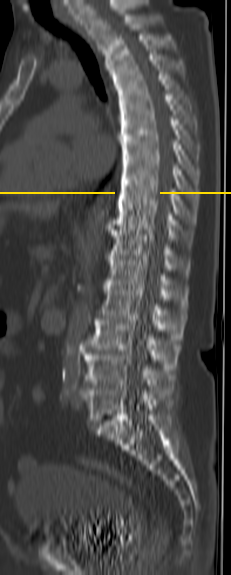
Sagittal CT along the spine; the yellow line, broken over the vertebra, marks the level of the next picture.
The line crosses the T10 vertebral body.
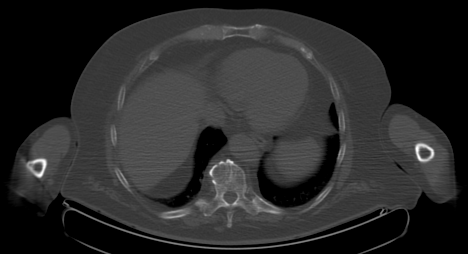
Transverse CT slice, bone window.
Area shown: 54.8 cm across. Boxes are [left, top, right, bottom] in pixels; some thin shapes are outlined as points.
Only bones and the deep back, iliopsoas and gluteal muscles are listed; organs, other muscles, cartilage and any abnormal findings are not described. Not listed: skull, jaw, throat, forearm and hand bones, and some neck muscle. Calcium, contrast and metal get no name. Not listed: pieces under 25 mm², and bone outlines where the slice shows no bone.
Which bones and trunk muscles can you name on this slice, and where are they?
The part of T9 is at [227, 211, 232, 226]. T10 vertebra at [202, 160, 258, 215]. Left 6th rib at [330, 79, 338, 99]. Left 7th rib: [339, 112, 344, 131]. The left 8th rib is at [338, 144, 345, 165]. Left 9th rib: [301, 186, 331, 212]. Left 10th rib at [252, 195, 283, 213]. Right 7th rib: [118, 86, 124, 108]. The right 8th rib is at [111, 125, 115, 145]. Right 9th rib: [115, 168, 130, 192]. Right 10th rib: [160, 208, 190, 218] and [196, 200, 205, 206]. The sternum is at [223, 26, 255, 37]. The left humerus is at [415, 142, 434, 162]. Right humerus at [26, 157, 46, 177]. The left deep back muscles are at [234, 211, 275, 225]. Right deep back muscles: [188, 212, 224, 226].